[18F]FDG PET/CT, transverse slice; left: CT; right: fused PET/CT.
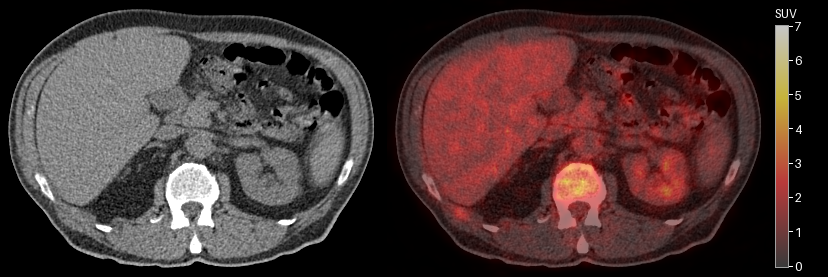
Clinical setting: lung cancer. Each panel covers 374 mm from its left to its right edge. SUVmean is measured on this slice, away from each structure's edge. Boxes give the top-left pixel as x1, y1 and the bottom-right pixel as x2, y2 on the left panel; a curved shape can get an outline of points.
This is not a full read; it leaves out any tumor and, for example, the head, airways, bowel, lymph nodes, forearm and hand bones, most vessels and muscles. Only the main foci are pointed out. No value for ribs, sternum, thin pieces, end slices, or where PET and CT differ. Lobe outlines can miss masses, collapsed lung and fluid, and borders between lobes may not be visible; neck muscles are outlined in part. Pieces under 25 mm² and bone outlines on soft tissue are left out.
Abdominal level.
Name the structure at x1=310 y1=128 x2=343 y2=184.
Spleen, SUVmean about 1.2, below the liver.
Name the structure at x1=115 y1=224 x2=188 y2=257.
Right deep back muscles, SUVmean about 0.6.
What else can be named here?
Inferior vena cava: x1=155 y1=125 x2=180 y2=140; SUVmean about 1.4, below the liver
Left kidney: x1=236 y1=147 x2=300 y2=204; SUVmean about 2.1, above the liver
Left deep back muscles: x1=204 y1=218 x2=274 y2=254; SUVmean about 0.7
Left psoas: x1=218 y1=173 x2=228 y2=200
Right psoas: x1=155 y1=182 x2=163 y2=204
Pancreas: x1=179 y1=95 x2=209 y2=126; SUVmean about 1.9, similar to the liver
Aorta: x1=187 y1=133 x2=212 y2=157; SUVmean about 1.4, below the liver
Left ribs: x1=338 y1=159 x2=352 y2=183 and x1=279 y1=219 x2=294 y2=224
Liver: x1=36 y1=30 x2=189 y2=204; SUVmean about 1.8
Vertebrae (parts of two levels): x1=166 y1=164 x2=218 y2=227 and x1=199 y1=216 x2=206 y2=224 and x1=150 y1=216 x2=162 y2=221 and x1=179 y1=218 x2=188 y2=227 and x1=190 y1=236 x2=200 y2=252; SUVmean about 3.2
Right adrenal gland: x1=147 y1=141 x2=162 y2=147
Gallbladder: x1=150 y1=90 x2=174 y2=103
Right ribs: x1=35 y1=175 x2=52 y2=198 and x1=96 y1=224 x2=111 y2=231